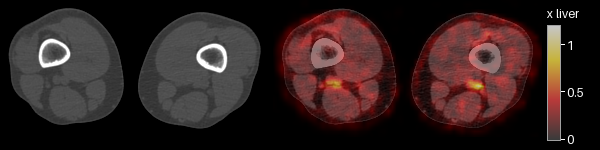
[18F]FDG PET/CT, axial view (bone window); CT on the left, PET fused with CT on the right.
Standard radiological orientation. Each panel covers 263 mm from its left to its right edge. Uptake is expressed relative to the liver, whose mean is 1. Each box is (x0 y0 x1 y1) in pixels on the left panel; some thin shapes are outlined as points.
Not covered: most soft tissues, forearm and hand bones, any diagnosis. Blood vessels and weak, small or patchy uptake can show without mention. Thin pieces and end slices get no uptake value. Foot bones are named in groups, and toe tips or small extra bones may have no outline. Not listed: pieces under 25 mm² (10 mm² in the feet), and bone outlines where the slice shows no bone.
Thigh level.
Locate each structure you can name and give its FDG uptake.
Structures:
Left femur: (196 43 227 73); mean uptake 0.1 times the liver's
Right femur: (38 38 70 67); mean uptake 0.1 times the liver's